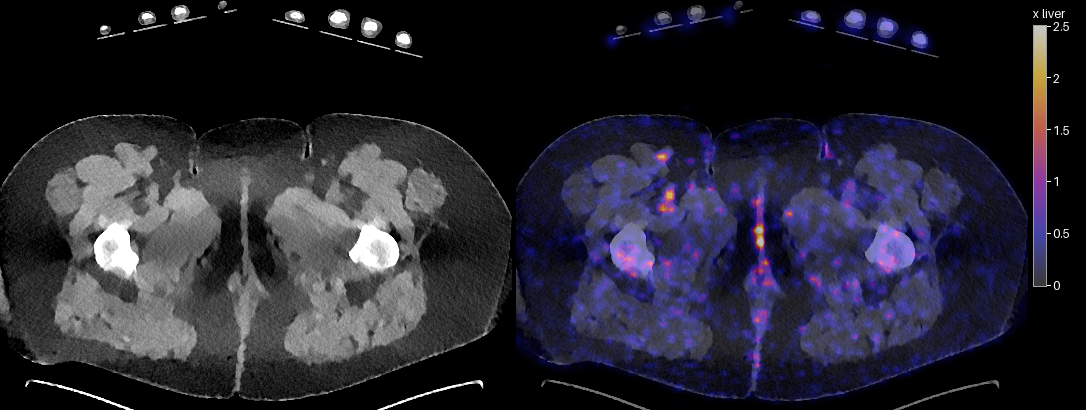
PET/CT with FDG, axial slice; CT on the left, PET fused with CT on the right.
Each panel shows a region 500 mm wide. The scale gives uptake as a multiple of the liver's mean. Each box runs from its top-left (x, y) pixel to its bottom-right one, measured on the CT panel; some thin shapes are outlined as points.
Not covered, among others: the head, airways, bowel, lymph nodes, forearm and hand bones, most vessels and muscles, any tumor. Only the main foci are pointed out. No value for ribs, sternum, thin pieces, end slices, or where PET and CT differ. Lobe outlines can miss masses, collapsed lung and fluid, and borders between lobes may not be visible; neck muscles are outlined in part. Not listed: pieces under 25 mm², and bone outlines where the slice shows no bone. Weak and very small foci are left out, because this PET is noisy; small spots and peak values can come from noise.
Level of the upper thighs, below the pelvic bones.
The left gluteus maximus is at (291, 273) to (420, 360), mean uptake 0.2 times the liver's. The right gluteus maximus is at (64, 275) to (191, 354), mean uptake 0.2 times the liver's. Left femur (350, 224) to (398, 269): mean uptake 0.6 times the liver's. Right femur (93, 223) to (137, 274): mean uptake 0.6 times the liver's.